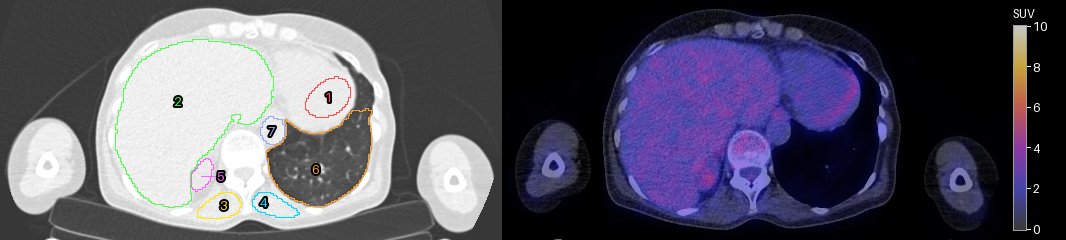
FDG PET/CT, axial slice (lung window); CT on the left, PET fused with CT on the right.
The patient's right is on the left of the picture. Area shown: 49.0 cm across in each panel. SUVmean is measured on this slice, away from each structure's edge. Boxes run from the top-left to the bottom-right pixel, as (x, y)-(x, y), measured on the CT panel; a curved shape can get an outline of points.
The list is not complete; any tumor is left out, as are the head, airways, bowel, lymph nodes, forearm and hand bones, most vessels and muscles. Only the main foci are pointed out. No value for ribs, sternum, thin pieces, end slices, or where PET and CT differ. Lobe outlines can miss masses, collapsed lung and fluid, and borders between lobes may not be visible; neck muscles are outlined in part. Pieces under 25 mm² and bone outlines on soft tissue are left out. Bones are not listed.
Lower chest and upper abdomen.
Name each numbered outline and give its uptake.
1: left ventricle, SUVmean 2.6
2: liver, SUVmean 2.7
3: right deep back muscles, SUVmean 1.1
4: left deep back muscles, SUVmean 1.0
5: right kidney, SUVmean 3.7
6: left lower lobe, SUVmean 0.5
7: aorta, SUVmean 2.0
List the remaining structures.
Left upper lobe: outline (337, 55) (370, 82) (373, 87) (371, 109) (352, 109) (357, 88) (348, 68)
Myocardium: (289, 70)-(356, 129); SUVmean 2.2
Right ventricle: (277, 53)-(333, 97); SUVmean 2.0
Inferior vena cava: (232, 115)-(239, 121)
On PET there is increased uptake at (199, 175)-(205, 181), in or next to the right kidney (peak SUV 4.5 in this picture).